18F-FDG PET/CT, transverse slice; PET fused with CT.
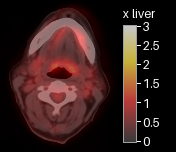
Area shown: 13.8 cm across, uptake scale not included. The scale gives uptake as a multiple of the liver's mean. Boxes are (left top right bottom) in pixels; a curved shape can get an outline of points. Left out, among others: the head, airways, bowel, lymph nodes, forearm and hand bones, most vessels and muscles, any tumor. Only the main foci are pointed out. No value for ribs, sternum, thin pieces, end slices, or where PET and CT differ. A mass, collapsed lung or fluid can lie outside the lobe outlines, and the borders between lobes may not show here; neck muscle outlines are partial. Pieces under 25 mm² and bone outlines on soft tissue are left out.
Level of the upper cervical spine.
The cervical vertebra is at (38 81 75 113).